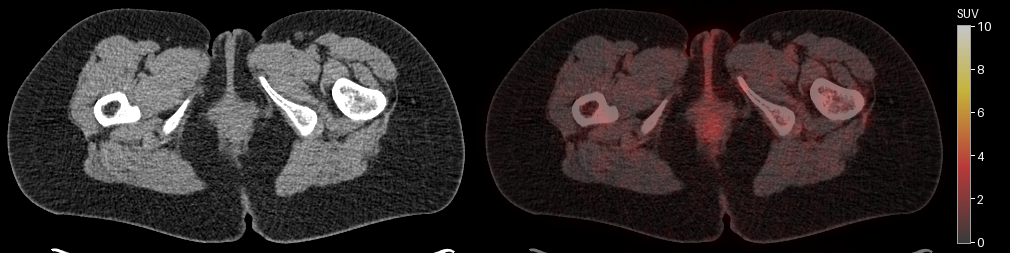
18F-FDG PET/CT, transverse slice; CT on the left, PET fused with CT on the right.
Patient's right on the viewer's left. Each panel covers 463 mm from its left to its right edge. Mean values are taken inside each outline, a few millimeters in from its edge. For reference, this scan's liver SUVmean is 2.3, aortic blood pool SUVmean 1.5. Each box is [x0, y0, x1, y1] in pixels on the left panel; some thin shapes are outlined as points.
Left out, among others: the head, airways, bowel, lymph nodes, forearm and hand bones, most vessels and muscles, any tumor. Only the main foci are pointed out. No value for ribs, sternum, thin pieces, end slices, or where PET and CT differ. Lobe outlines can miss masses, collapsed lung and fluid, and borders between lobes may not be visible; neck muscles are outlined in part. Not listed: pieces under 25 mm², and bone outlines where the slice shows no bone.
The slice passes through the pelvis.
Outlined structures:
- Left gluteus maximus: [279, 127, 382, 195]; SUVmean 0.6
- Right gluteus maximus: [90, 141, 197, 191]; SUVmean 0.5
- Left iliopsoas: [324, 59, 345, 78]; SUVmean 0.9
- Left inferior pubic (ischiopubic) ramus and ischium: outline 259,76 265,78 282,98 308,107 315,113 315,123 308,134 301,134 276,105 261,85; SUVmean 1.2
- Right inferior pubic (ischiopubic) ramus and ischium: [164, 99, 188, 134]
- Left femur: [332, 78, 385, 120]; SUVmean 1.3
- Right femur: [94, 92, 140, 125]; SUVmean 1.1